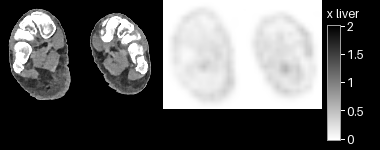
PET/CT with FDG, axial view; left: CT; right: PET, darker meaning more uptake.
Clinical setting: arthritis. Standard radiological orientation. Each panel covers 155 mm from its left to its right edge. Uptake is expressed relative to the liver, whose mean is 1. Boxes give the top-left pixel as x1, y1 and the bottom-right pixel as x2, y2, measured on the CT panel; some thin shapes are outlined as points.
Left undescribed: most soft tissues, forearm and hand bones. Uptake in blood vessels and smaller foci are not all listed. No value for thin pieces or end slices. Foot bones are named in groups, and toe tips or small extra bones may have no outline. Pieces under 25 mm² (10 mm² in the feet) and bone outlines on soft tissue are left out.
The slice passes through the ankles or feet.
Anatomy and uptake:
Left tarsal and metatarsal bones: x1=100 y1=17 x2=146 y2=73
Right tarsal and metatarsal bones: x1=14 y1=11 x2=54 y2=71; mean uptake 0.1 times the liver's